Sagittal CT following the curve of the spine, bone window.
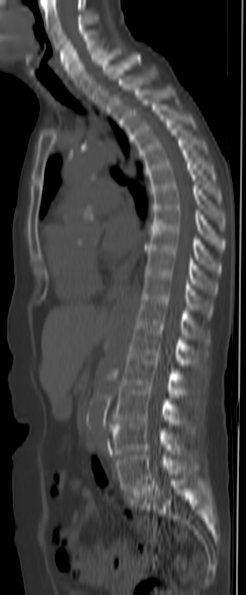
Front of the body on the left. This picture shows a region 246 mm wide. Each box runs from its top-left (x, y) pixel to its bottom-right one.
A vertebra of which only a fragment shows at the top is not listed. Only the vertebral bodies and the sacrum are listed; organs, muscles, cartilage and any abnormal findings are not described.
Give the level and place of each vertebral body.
C2 at (44, 0) to (60, 34) (cut by the top edge). C3: (53, 33) to (66, 45). The C4 vertebra is at (60, 45) to (73, 59). The C5 vertebra is at (64, 55) to (78, 71). C6: (73, 68) to (86, 84). C7: (83, 80) to (97, 96). T1: (98, 93) to (114, 109). T2 at (112, 103) to (129, 120). The T3 vertebra is at (124, 115) to (145, 134). T4: (134, 130) to (156, 151). T5 at (145, 149) to (167, 169). T6 at (149, 170) to (174, 186). The T7 vertebra is at (153, 185) to (179, 209). T8 at (153, 210) to (179, 229). T9: (150, 230) to (178, 249). The T10 vertebra is at (146, 250) to (175, 274). T11 at (143, 275) to (171, 299). T12: (138, 300) to (166, 324). L1 at (130, 329) to (162, 354). L2: (123, 360) to (156, 384). L3: (115, 390) to (149, 419). L4: (113, 425) to (147, 450). L5: (116, 455) to (149, 489). Sacrum and coccyx at (130, 480) to (218, 584).